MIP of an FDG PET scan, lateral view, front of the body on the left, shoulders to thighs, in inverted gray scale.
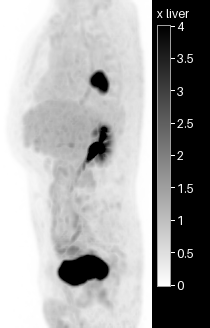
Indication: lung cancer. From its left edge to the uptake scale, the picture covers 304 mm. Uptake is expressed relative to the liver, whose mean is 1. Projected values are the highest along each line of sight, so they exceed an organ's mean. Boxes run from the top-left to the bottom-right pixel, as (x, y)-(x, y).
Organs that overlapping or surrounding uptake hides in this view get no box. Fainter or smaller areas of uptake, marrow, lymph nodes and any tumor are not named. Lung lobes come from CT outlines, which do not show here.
Heart, (33, 67)-(91, 108), up to 1.2 x liver. The liver is at (21, 95)-(118, 163), around 1.1 on the scale as projected. Bladder, (55, 252)-(110, 288), peak above the display maximum of 4 x liver. Kidney region (83, 119)-(117, 168): peak above the display maximum of 4 x liver.
There is a focus of increased uptake at the level of the chest (peak above the display maximum of 4 x liver), at (87, 69)-(110, 95).